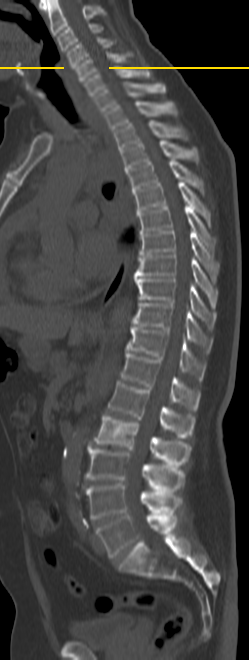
The yellow line on this side view shows where the following axial slice lies.
Level: C5.
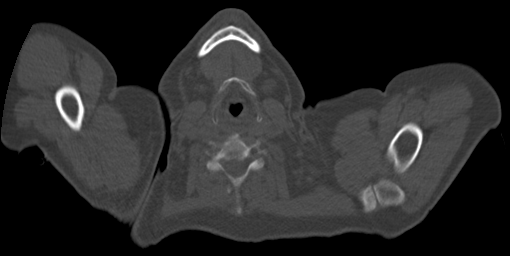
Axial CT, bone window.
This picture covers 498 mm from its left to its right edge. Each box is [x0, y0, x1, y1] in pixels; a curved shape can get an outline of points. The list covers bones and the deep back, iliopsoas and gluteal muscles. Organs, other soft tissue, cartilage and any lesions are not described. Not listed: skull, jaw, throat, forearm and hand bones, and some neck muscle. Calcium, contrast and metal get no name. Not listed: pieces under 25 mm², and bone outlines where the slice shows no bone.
C5: outline 232,136 237,136 247,146 258,140 258,148 266,152 262,154 252,146 243,159 221,157 215,161 221,169 213,171 207,168 212,158 206,152 215,155 221,149 212,146 210,141 221,144. Part of C6: [229, 160, 263, 185]. The left clavicle is at [357, 186, 376, 212]. Left humerus at [385, 122, 422, 175]. Right humerus: [55, 85, 84, 133]. Left scapula: [373, 179, 405, 206]. Left paraspinal muscles (part) at [244, 176, 270, 206]. Right paraspinal muscles (part): [201, 179, 225, 203].